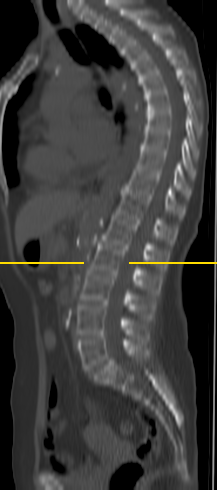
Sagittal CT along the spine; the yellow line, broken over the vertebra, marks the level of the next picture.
Level: L2.
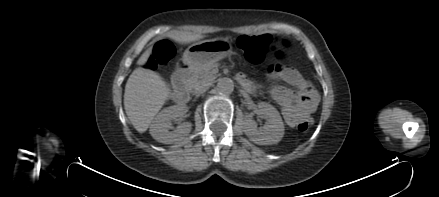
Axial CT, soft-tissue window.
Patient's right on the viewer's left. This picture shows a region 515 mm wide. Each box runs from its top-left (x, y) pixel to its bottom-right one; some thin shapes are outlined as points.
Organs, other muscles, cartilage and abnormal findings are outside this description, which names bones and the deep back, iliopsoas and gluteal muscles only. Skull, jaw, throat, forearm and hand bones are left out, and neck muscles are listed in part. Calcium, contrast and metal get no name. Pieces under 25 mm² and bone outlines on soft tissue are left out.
| Structure | Location |
|---|---|
| part of L1 | (213, 147) to (219, 161) and (221, 138) to (226, 144) and (208, 137) to (212, 142) |
| L2 | (191, 96) to (232, 145) |
| left rib 9 | (316, 66) to (321, 74) |
| left rib 10 | (323, 84) to (326, 94) |
| left rib 11 | (311, 125) to (320, 139) |
| left rib 12 | (268, 155) to (278, 158) |
| right rib 10 | (118, 77) to (122, 84) |
| right rib 11 | (119, 109) to (124, 123) |
| right rib 12 | (151, 145) to (166, 152) |
| left humerus | (403, 122) to (417, 137) |
| left paraspinal muscles | (222, 143) to (263, 171) |
| right paraspinal muscles | (167, 143) to (210, 169) |
| left psoas muscle | (235, 110) to (241, 131) |
| right psoas muscle | (195, 111) to (201, 129) |